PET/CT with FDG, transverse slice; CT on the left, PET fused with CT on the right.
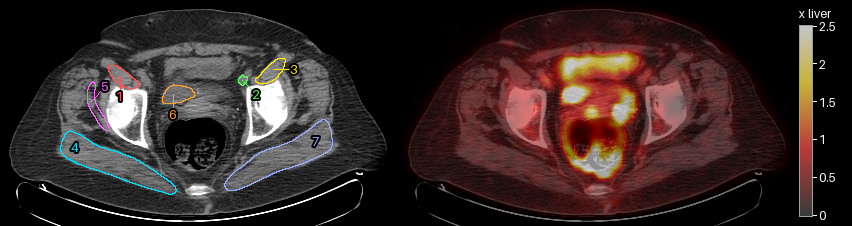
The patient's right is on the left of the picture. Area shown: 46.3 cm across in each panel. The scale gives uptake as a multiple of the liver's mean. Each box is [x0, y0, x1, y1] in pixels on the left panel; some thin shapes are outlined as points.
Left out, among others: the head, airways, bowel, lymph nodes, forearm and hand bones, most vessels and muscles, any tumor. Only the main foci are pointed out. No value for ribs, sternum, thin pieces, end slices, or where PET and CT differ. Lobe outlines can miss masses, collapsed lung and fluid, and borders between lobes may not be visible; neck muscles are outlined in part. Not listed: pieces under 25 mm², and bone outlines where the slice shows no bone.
The slice passes through the pelvis.
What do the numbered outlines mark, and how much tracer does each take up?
1: right iliopsoas muscle, about 0.5 x liver
2: left external iliac or femoral vein
3: left iliopsoas muscle, about 0.3 x liver
4: right gluteus maximus, about 0.3 x liver
5: right gluteus minimus
6: bladder, peak above the display maximum of 2.5 x liver
7: left gluteus maximus, about 0.3 x liver
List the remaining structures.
Left external iliac or femoral artery: [243, 69, 251, 76]
Right external iliac or femoral artery: [137, 70, 144, 76]
Right external iliac or femoral vein: [141, 75, 150, 87]
Left gluteus medius: [300, 80, 326, 124]; about 0.3 x liver
Right gluteus medius: [60, 87, 88, 131]; about 0.4 x liver
Left gluteus minimus: [291, 78, 305, 119]
Left iliac bone and acetabulum: [246, 81, 286, 144]; about 0.5 x liver
Right iliac bone and acetabulum: [108, 87, 147, 147]; about 0.7 x liver
Coccyx or lowest sacrum: [187, 186, 210, 195]
Left femur: [267, 100, 283, 111]
Right femur: [109, 115, 115, 119]
There is also increased uptake at [172, 145, 221, 177], [214, 95, 234, 122], [164, 57, 193, 76], [208, 56, 229, 65] and [189, 109, 195, 115] (highest among them: peak above the display maximum of 2.5 x liver).